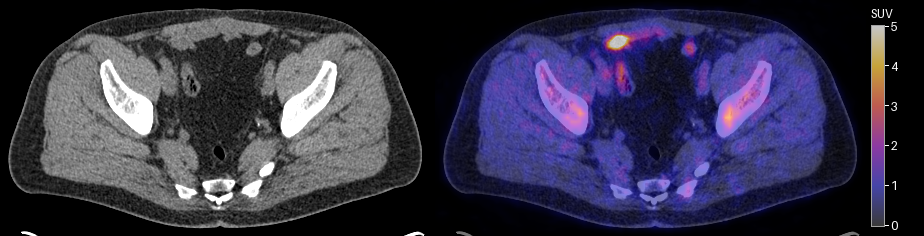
[18F]FDG PET/CT, axial view; CT on the left, PET fused with CT on the right.
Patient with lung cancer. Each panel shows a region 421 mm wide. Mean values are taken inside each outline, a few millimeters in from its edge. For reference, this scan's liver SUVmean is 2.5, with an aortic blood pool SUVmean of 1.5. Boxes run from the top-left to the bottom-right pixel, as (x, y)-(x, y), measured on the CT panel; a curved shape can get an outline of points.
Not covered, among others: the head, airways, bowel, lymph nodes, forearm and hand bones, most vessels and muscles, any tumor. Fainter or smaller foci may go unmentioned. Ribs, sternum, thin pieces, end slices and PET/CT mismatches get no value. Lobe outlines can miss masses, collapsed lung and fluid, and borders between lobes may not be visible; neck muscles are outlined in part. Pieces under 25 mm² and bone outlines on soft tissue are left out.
Pelvic level.
Outlined structures:
- Left iliac artery: (265, 59)-(275, 74)
- Right iliac artery: (159, 56)-(171, 72)
- Left iliac vein: (263, 75)-(275, 95)
- Right iliac vein: (162, 72)-(176, 94); mean SUV 1.3, below the liver
- Left gluteus maximus: (260, 147)-(385, 205); mean SUV 0.6
- Right gluteus maximus: (45, 141)-(176, 206); mean SUV 0.7
- Left gluteus medius: (299, 59)-(385, 151); mean SUV 0.9
- Right gluteus medius: (46, 67)-(133, 151); mean SUV 1.0
- Left gluteus minimus: outline (349, 59) (359, 61) (352, 97) (335, 114) (313, 124) (313, 116) (336, 94) (340, 69); mean SUV 1.0
- Right gluteus minimus: outline (80, 59) (88, 59) (93, 64) (101, 97) (127, 124) (130, 132) (120, 131) (103, 120) (83, 100) (77, 75); mean SUV 1.1
- Left iliopsoas muscle: (274, 35)-(341, 95); mean SUV 1.0
- Right iliopsoas muscle: (92, 39)-(158, 95); mean SUV 1.0
- Left iliac bone: (282, 61)-(336, 137); mean SUV 2.0
- Right iliac bone: (100, 59)-(151, 134); mean SUV 1.8
- Sacrum: (203, 179)-(233, 205) and (242, 179)-(261, 197) and (176, 184)-(196, 198) and (260, 167)-(268, 175); mean SUV 1.1
There is increased uptake at (174, 35)-(192, 48) (peak above the display maximum of SUV 5).